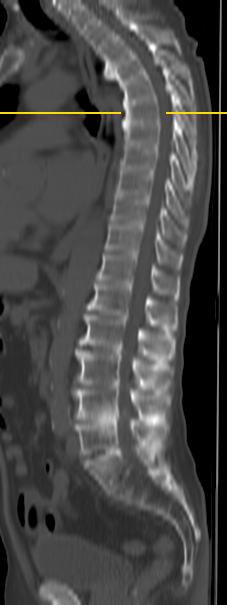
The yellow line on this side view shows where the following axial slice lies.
The slice is at T6.
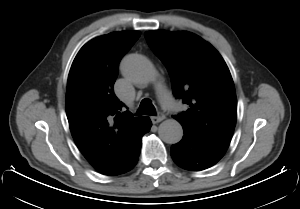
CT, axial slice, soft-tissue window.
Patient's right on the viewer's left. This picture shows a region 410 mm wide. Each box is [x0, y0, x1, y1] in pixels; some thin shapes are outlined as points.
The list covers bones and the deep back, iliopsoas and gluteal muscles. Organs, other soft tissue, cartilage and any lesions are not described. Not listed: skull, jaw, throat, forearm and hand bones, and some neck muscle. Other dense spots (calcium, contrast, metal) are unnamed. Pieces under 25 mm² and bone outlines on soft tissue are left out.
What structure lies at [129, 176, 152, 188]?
Right deep back muscles.
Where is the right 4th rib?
At [61, 113, 68, 131].
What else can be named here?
Left 4th rib: [237, 101, 242, 120]
Left 3rd rib: [223, 55, 236, 80]
T6 vertebra: [142, 136, 166, 164] and [143, 167, 173, 178]
Part of T5: [154, 181, 157, 186]
Left deep back muscles: [160, 175, 182, 186]
Right 5th rib: [68, 142, 79, 159]
Right 6th rib: [88, 171, 109, 182]
Right scapula: outline 38,121 43,121 47,124 47,138 53,150 65,163 71,166 73,174 50,149 46,140 46,133 35,124
Sternum: [134, 18, 158, 29]
Left 6th rib: [193, 165, 221, 176]
Right 3rd rib: outline 98,31 100,32 92,36 79,48 69,66 64,80 66,66 77,45 83,39
Left scapula: outline 256,119 263,119 265,123 255,132 255,140 252,147 247,155 235,166 232,175 231,172 234,164 245,155 254,140 253,129
Left 5th rib: [230, 132, 239, 152]